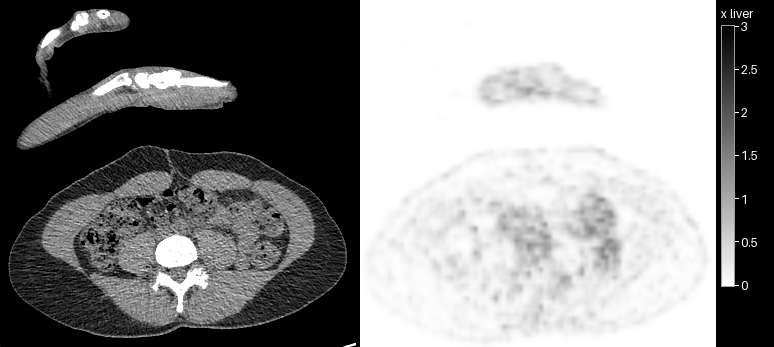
PET/CT with FDG, transverse slice; left: CT; right: PET, darker meaning more uptake.
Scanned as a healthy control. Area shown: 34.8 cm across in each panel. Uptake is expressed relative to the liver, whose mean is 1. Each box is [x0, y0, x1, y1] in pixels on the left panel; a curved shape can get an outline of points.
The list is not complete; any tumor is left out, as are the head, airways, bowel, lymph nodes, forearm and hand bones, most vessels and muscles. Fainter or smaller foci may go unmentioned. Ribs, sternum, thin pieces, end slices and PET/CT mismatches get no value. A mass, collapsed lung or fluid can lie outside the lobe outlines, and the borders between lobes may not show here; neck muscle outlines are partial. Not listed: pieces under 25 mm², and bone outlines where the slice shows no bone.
Abdomen.
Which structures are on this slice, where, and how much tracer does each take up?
[{"structure": "left paraspinal muscles", "location": "[187, 275, 251, 321]", "uptake": "about 0.2 x liver"}, {"structure": "right paraspinal muscles", "location": "[112, 285, 174, 322]", "uptake": "about 0.2 x liver"}, {"structure": "left psoas muscle", "location": "[196, 231, 234, 265]", "uptake": "about 0.2 x liver"}, {"structure": "right psoas muscle", "location": "[118, 232, 155, 271]", "uptake": "about 0.2 x liver"}, {"structure": "vertebra", "location": "[155, 235, 195, 267] and outline 193,271 196,277 202,278 205,285 189,285 182,295 182,310 178,311 178,294 169,285 159,284 158,277 166,275 180,285", "uptake": "about 0.8 x liver"}]